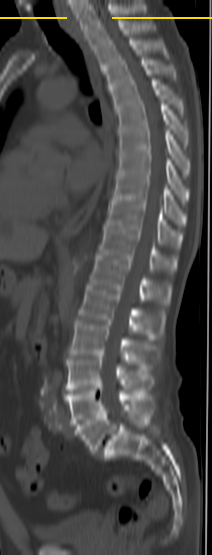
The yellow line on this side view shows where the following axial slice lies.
The slice is at T1.
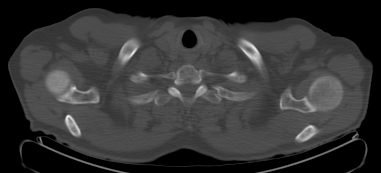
Transverse CT slice, bone window.
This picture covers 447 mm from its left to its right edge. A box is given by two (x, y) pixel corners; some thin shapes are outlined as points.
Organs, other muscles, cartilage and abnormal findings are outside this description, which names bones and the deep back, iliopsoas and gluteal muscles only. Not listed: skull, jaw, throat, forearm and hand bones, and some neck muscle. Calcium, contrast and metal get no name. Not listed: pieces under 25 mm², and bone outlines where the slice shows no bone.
Structures:
- T1: (174, 65)-(201, 84) and (169, 92)-(183, 100) and (194, 92)-(201, 99)
- Part of T2: (196, 86)-(219, 102) and (155, 94)-(169, 105) and (168, 87)-(179, 93)
- Left rib 1: (200, 70)-(245, 82)
- Left rib 2: (212, 86)-(251, 100)
- Right rib 1: (130, 73)-(175, 82)
- Right rib 2: (130, 90)-(159, 103)
- Left clavicle: (239, 39)-(262, 69)
- Right clavicle: (118, 39)-(138, 65)
- Left humerus: (307, 75)-(343, 112)
- Right humerus: (45, 69)-(73, 97)
- Left scapula: (280, 88)-(315, 113) and (296, 125)-(320, 141)
- Right scapula: (56, 85)-(99, 105) and (64, 114)-(80, 136)
- Left paraspinal muscles: (194, 101)-(220, 128)
- Right paraspinal muscles: (156, 100)-(183, 127)